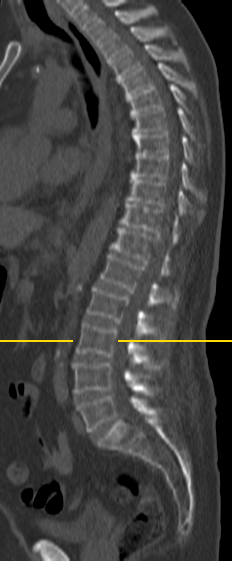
The yellow line on this side view shows where the following axial slice lies.
The slice is at L3.
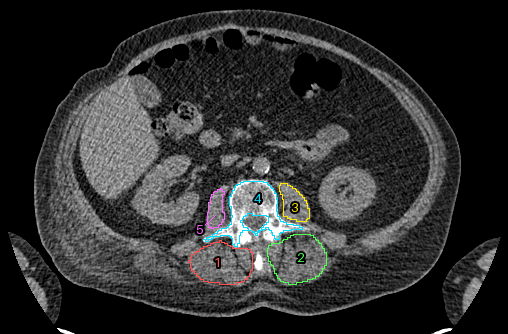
Transverse CT slice, soft-tissue window.
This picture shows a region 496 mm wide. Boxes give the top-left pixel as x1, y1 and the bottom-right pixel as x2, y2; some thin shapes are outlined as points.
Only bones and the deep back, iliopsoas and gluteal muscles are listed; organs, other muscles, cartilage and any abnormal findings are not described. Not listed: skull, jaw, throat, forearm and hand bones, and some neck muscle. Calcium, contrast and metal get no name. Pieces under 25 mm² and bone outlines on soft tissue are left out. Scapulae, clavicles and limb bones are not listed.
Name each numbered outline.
1: right paraspinal muscles
2: left paraspinal muscles
3: left psoas muscle
4: L3
5: right psoas muscle
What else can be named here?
Part of L2: x1=241 y1=231 x2=250 y2=243 and x1=254 y1=256 x2=260 y2=267 and x1=263 y1=231 x2=271 y2=239